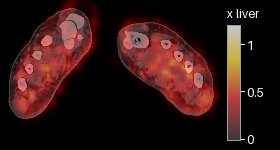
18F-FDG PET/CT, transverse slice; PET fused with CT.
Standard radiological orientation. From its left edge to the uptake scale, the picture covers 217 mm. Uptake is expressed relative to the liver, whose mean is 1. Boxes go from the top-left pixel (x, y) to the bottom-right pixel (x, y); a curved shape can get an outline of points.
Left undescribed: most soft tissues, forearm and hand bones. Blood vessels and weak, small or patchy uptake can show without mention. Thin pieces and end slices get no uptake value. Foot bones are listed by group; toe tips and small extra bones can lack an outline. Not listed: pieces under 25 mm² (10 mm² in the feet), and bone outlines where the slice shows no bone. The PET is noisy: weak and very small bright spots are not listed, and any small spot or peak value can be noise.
The slice passes through the ankles or feet.
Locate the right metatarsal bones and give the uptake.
At (59, 17) to (81, 49) and (41, 34) to (52, 46) and (18, 77) to (26, 90) and (32, 50) to (42, 59) and (26, 62) to (32, 73); mean uptake 0.2 times the liver's.
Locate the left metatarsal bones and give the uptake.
At (124, 30) to (149, 49) and outline (173, 51) (183, 53) (184, 58) (192, 63) (194, 70) (201, 74) (203, 77) (201, 87) (195, 84) (193, 74) (187, 72) (184, 63) (176, 59) and (161, 39) to (172, 49); mean uptake 0.1 times the liver's.
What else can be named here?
Right toe bones: (69, 13) to (83, 24)